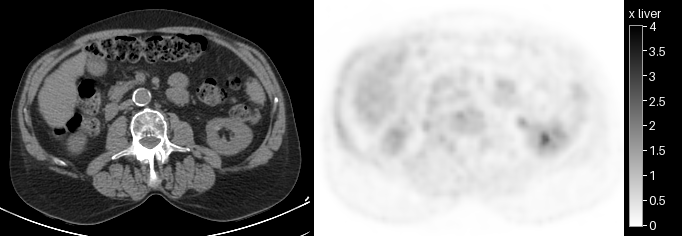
18F-FDG PET/CT, transverse slice; left: CT; right: PET, darker meaning more uptake.
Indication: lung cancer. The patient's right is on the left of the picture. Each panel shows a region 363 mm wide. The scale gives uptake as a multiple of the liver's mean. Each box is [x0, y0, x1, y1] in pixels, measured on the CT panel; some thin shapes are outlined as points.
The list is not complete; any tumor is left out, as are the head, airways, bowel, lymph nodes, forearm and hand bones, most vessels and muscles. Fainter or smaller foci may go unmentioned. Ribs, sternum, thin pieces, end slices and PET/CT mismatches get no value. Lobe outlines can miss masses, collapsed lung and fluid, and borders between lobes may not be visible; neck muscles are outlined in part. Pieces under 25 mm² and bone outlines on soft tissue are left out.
Abdominal level.
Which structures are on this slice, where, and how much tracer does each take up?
| Structure | Location | Uptake |
|---|---|---|
| gallbladder | [88, 56, 106, 74] | - |
| left kidney | [206, 118, 252, 154] | - |
| right kidney | [68, 136, 84, 153] | - |
| liver | [38, 52, 85, 126] | mean uptake on this slice 0.9 times the whole liver's mean |
| pancreas | [112, 81, 133, 94] | - |
| aorta | [133, 88, 151, 105] | about 0.7 x liver |
| IVC | [120, 100, 130, 108] | - |
| left paraspinal muscles | [159, 155, 212, 195] | about 0.3 x liver |
| right paraspinal muscles | [96, 160, 147, 197] | about 0.4 x liver |
| left psoas muscle | [169, 115, 192, 145] | about 0.4 x liver |
| right psoas muscle | [107, 118, 125, 150] | about 0.7 x liver |
| vertebra | outline 145,109 156,111 162,116 165,135 170,143 188,149 172,150 166,161 161,152 156,150 152,155 152,177 149,160 144,154 139,159 132,154 112,158 132,145 132,119 | about 0.9 x liver |
| right rib | [55, 159, 64, 165] | - |
On PET there is increased uptake at [228, 135, 234, 143], in or next to the left kidney (up to 2.5 x liver).